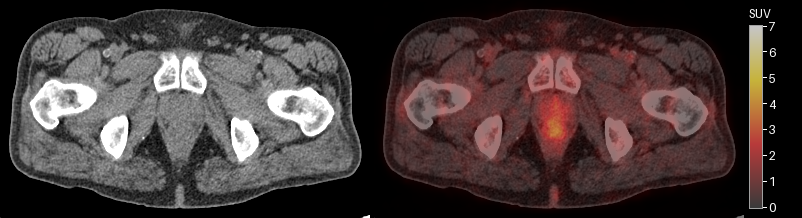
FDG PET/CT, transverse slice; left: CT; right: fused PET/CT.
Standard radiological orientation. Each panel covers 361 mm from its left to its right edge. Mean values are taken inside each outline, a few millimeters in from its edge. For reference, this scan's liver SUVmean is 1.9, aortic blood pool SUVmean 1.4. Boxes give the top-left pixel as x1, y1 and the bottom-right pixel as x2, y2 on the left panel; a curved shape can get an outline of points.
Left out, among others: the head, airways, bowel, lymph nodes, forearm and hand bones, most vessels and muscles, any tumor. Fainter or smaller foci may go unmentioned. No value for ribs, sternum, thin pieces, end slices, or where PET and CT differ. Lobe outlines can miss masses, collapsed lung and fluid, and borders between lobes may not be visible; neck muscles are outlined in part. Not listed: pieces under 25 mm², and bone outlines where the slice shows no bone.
Pelvic level.
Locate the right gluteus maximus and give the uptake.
At x1=23 y1=128 x2=162 y2=189; mean SUV 0.5.
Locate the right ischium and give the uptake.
At x1=101 y1=116 x2=128 y2=158; mean SUV 1.0.
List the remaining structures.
Left iliopsoas muscle: x1=264 y1=58 x2=296 y2=83; mean SUV 0.6
Left body of the pubic bone: x1=181 y1=56 x2=205 y2=93; mean SUV 1.3
Right pubis: x1=154 y1=54 x2=179 y2=92; mean SUV 1.2
Right femur: x1=30 y1=80 x2=97 y2=128; mean SUV 0.6
Left gluteus maximus: x1=198 y1=133 x2=345 y2=192; mean SUV 0.5
Right iliopsoas muscle: x1=70 y1=50 x2=102 y2=75; mean SUV 0.6
Right femoral artery: x1=104 y1=47 x2=113 y2=55
Left ischium: x1=230 y1=118 x2=257 y2=161; mean SUV 1.0
Left femur: x1=266 y1=87 x2=333 y2=135; mean SUV 0.6